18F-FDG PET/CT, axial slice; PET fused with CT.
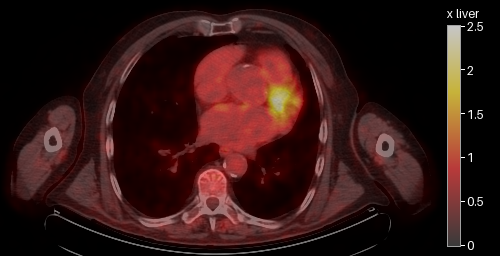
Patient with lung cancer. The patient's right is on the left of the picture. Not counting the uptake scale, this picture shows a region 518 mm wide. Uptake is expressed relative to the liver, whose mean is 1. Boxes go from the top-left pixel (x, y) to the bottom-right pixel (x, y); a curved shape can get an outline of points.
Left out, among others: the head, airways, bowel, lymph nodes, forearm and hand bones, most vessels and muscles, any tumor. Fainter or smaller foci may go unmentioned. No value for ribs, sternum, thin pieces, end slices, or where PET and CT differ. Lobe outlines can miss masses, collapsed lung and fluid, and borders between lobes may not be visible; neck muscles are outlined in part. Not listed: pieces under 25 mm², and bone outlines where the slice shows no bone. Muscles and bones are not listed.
The slice passes through the chest.
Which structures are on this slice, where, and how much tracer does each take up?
Left lower lobe (234, 142) to (316, 217): mean uptake 0.2 times the liver's. The right lower lobe is at (115, 124) to (217, 216), mean uptake 0.2 times the liver's. Right middle lobe (113, 35) to (232, 130): mean uptake 0.2 times the liver's. Left upper lobe outline (290, 48) (298, 53) (310, 72) (319, 112) (317, 138) (316, 143) (300, 141) (287, 147) (279, 147) (272, 143) (293, 129) (304, 105) (302, 76) (297, 63) (291, 57): mean uptake 0.2 times the liver's. Myocardium (271, 88) to (287, 105): peak uptake 2.4 times the liver's mean. Left atrium (204, 105) to (273, 148): mean uptake 0.8 times the liver's. Right atrium, (194, 52) to (232, 102), mean uptake 0.8 times the liver's. The right ventricle is at (258, 53) to (290, 88), mean uptake 0.9 times the liver's. The aorta is at (227, 66) to (262, 101) and (224, 153) to (247, 176), mean uptake 0.8 times the liver's.